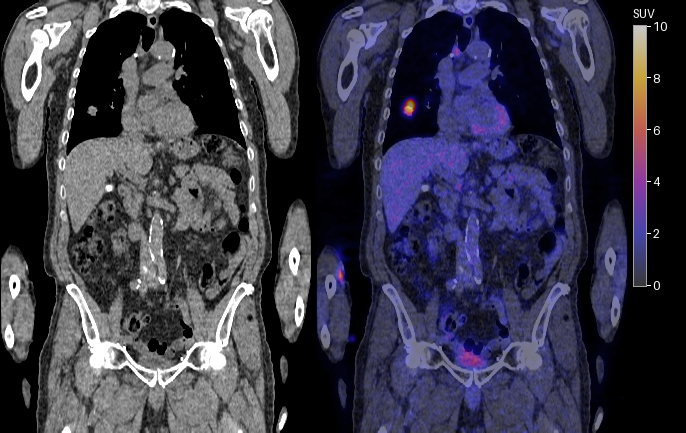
18F-FDG PET/CT, coronal slice; CT on the left, PET fused with CT on the right.
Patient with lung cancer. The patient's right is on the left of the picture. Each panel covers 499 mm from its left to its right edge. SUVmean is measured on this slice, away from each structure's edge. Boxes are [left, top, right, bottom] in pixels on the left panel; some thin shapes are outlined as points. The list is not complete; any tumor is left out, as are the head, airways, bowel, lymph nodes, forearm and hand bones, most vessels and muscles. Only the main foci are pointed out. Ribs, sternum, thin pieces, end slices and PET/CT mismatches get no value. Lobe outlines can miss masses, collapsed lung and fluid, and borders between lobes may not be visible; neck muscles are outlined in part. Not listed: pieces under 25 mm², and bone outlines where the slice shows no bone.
The plane lies in the middle of the trunk.
[{"structure": "urinary bladder", "location": "[138, 354, 173, 368]", "uptake": "peak SUV 5.0 in this picture"}, {"structure": "liver", "location": "[65, 137, 154, 231]", "uptake": "SUVmean about 2.1"}, {"structure": "left lower lobe", "location": "[195, 122, 245, 145]", "uptake": "SUVmean about 0.1"}, {"structure": "right lower lobe", "location": "[66, 114, 120, 151]", "uptake": "SUVmean about 0.3"}, {"structure": "right middle lobe", "location": "[93, 94, 121, 123] and [74, 97, 89, 115]", "uptake": "SUVmean about 0.6"}, {"structure": "left upper lobe", "location": "[160, 9, 237, 125]", "uptake": "SUVmean about 0.4"}, {"structure": "right upper lobe", "location": "[75, 13, 145, 100]", "uptake": "SUVmean about 0.4"}, {"structure": "pancreas", "location": "[124, 191, 142, 218] and [173, 165, 189, 177]", "uptake": "SUVmean about 1.5"}, {"structure": "stomach", "location": "[169, 137, 199, 158]", "uptake": "SUVmean about 1.6"}, {"structure": "myocardium", "location": "outline 173,101 180,101 189,107 195,118 195,126 189,132 180,136 162,136 158,134 155,127 162,131 180,131 188,126 188,116 185,112 175,106 169,106", "uptake": "SUVmean about 2.4"}, {"structure": "left atrium", "location": "[139, 94, 168, 125]", "uptake": "SUVmean about 1.6"}, {"structure": "right atrium", "location": "[121, 103, 145, 130]", "uptake": "SUVmean about 1.2"}, {"structure": "left ventricle", "location": "[157, 107, 187, 130]", "uptake": "SUVmean about 2.0"}, {"structure": "aorta", "location": "[148, 210, 162, 261] and [150, 43, 173, 59]", "uptake": "SUVmean about 1.7"}, {"structure": "left common iliac artery", "location": "[158, 262, 166, 284]", "uptake": "SUVmean about 1.5"}, {"structure": "left iliac artery", "location": "[180, 300, 189, 323]"}, {"structure": "right iliac artery", "location": "[130, 279, 140, 290]", "uptake": "SUVmean about 1.8"}, {"structure": "right external iliac artery", "location": "[124, 336, 130, 342]"}, {"structure": "left iliac vein", "location": "[146, 272, 157, 288]"}, {"structure": "left external iliac or femoral vein", "location": "[190, 341, 192, 344]"}, {"structure": "right iliac vein", "location": "[141, 272, 146, 290]"}, {"structure": "right external iliac or femoral vein", "location": "[120, 337, 126, 344]"}, {"structure": "inferior vena cava", "location": "[122, 127, 143, 145] and [140, 234, 150, 261]", "uptake": "SUVmean about 1.3"}, {"structure": "portal and splenic vein", "location": "[117, 165, 142, 183] and [169, 176, 173, 185]", "uptake": "SUVmean about 1.8"}, {"structure": "pulmonary artery", "location": "[140, 64, 170, 85]", "uptake": "SUVmean about 1.7"}, {"structure": "left gluteus medius", "location": "[244, 321, 258, 351] and [249, 306, 251, 312]", "uptake": "SUVmean about 0.6"}, {"structure": "right gluteus medius", "location": "[53, 307, 68, 348]", "uptake": "SUVmean about 0.6"}, {"structure": "left gluteus minimus", "location": "[232, 304, 246, 355]", "uptake": "SUVmean about 0.6"}, {"structure": "right gluteus minimus", "location": "[68, 296, 79, 344]", "uptake": "SUVmean about 0.7"}, {"structure": "left iliopsoas", "location": "[186, 289, 232, 338] and [214, 366, 236, 396]", "uptake": "SUVmean about 0.8"}, {"structure": "right iliopsoas", "location": "[85, 294, 120, 340] and [77, 371, 95, 395]", "uptake": "SUVmean about 0.8"}, {"structure": "left ilium, acetabulum and pubic bone", "location": "outline 240,283 251,285 253,290 243,295 236,304 232,313 226,344 213,349 205,368 204,366 203,368 183,366 174,378 162,387 157,378 158,369 166,369 179,364 182,361 181,358 185,357 186,351 189,351 194,343 199,341 214,342 219,321 232,299 233,292", "uptake": "SUVmean about 0.8"}, {"structure": "right ilium, acetabulum and pubic bone", "location": "outline 70,283 74,283 81,292 95,322 100,342 118,343 121,347 125,347 126,353 133,362 146,369 152,369 156,373 156,380 151,387 136,376 129,366 121,366 120,368 105,366 99,354 91,350 92,347 83,331 79,306 66,290 66,285", "uptake": "SUVmean about 0.8"}, {"structure": "left femur", "location": "[210, 352, 225, 370] and [237, 429, 242, 432]"}, {"structure": "right femur", "location": "[89, 352, 103, 368] and [62, 426, 70, 432]"}, {"structure": "left humerus", "location": "[247, 7, 277, 81]", "uptake": "SUVmean about 0.6"}, {"structure": "right humerus", "location": "[21, 28, 48, 100]", "uptake": "SUVmean about 0.6"}, {"structure": "left scapula", "location": "[225, 6, 251, 31] and [255, 0, 271, 6]", "uptake": "SUVmean about 1.1"}, {"structure": "right scapula", "location": "[43, 21, 70, 48] and [26, 7, 46, 18]", "uptake": "SUVmean about 1.1"}, {"structure": "vertebra", "location": "[138, 0, 158, 12]"}, {"structure": "right ribs", "location": "outline 117,0 125,0 127,6 135,6 137,7 137,10 124,8 115,16 110,18 110,11 113,7 118,5 and [86, 28, 95, 36] and [80, 49, 85, 57] and [73, 69, 79, 78] and [69, 88, 75, 96] and [68, 109, 72, 119] and [62, 131, 67, 143] and [59, 157, 64, 170] and [61, 186, 64, 198] and [60, 210, 62, 215]"}, {"structure": "left ribs", "location": "[160, 2, 190, 10] and [202, 19, 213, 25] and [214, 37, 221, 46] and [224, 58, 229, 68] and [230, 79, 235, 89] and [235, 99, 241, 108] and [240, 122, 246, 134] and [247, 148, 252, 158] and [249, 176, 253, 190] and [252, 202, 255, 211]"}]
On PET there is increased uptake at [146, 352, 161, 363], in or next to the urinary bladder (peak SUV 5.0 in this picture).
There is a focus of increased uptake in the right lung field, in or next to the right middle lobe (peak SUV 9.6 in this picture), at [85, 97, 99, 115]. There is a focus of increased uptake in or next to an elbow, forearm or hand (peak SUV 6.9 in this picture), at [22, 272, 26, 280]. There is a focus of increased uptake in the chest, right of the midline (peak SUV 4.3 in this picture), at [138, 47, 142, 53].